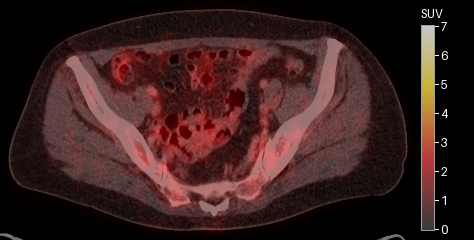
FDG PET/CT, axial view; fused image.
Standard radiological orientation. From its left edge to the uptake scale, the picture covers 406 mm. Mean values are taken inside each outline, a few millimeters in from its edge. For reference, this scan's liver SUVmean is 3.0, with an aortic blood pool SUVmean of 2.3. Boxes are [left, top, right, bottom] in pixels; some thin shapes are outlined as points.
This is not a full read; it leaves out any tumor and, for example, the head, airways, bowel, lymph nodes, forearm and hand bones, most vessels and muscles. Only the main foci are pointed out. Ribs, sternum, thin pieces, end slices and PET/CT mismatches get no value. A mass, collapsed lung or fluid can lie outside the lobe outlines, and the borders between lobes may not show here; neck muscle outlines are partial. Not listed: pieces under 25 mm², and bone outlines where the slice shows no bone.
The slice passes through the pelvis.
Structures:
- Left iliac artery: [260, 80, 266, 88]
- Right iliac artery: [147, 86, 156, 94]
- Left iliac vein: [260, 103, 268, 113]
- Right iliac vein: [149, 101, 159, 114]
- Left paraspinal muscles: [235, 203, 242, 208]
- Left gluteus maximus: outline 352,140 362,141 362,151 353,167 342,173 309,180 263,202 263,195 298,164; mean SUV 0.6
- Right gluteus maximus: outline 53,148 85,152 116,164 153,186 168,203 169,210 158,210 131,194 73,176 53,154; mean SUV 0.6
- Left gluteus medius: outline 352,64 356,64 365,77 368,94 365,123 356,133 310,151 301,150 318,124 346,99; mean SUV 0.7
- Right gluteus medius: outline 55,81 63,84 72,114 87,129 122,148 125,159 92,150 53,147 47,139 44,120 47,98; mean SUV 0.7
- Left gluteus minimus: outline 341,54 348,58 342,99 328,116 314,123 314,118 331,99 335,64; mean SUV 0.8
- Right gluteus minimus: outline 67,72 74,77 86,107 105,124 112,137 92,127 78,113 64,80; mean SUV 0.8
- Left iliopsoas muscle: [263, 49, 326, 119]; mean SUV 0.8
- Right iliopsoas muscle: [90, 69, 151, 123]; mean SUV 0.8
- Left iliac bone: outline 329,38 342,44 334,64 330,99 306,126 290,160 270,179 263,165 267,143 274,139 287,120 299,115 314,100 326,67; mean SUV 1.3
- Right iliac bone: outline 73,55 94,81 106,105 142,135 146,147 162,166 159,182 130,157 117,134 90,110 77,75 67,65 67,60; mean SUV 1.2
- Sacrum: outline 261,152 260,162 268,179 260,186 259,193 251,199 244,199 238,197 236,191 227,190 228,204 225,210 218,210 216,214 201,208 201,195 197,191 187,190 185,194 189,202 177,205 170,204 169,198 161,191 164,171 183,186 245,180 252,173; mean SUV 1.6